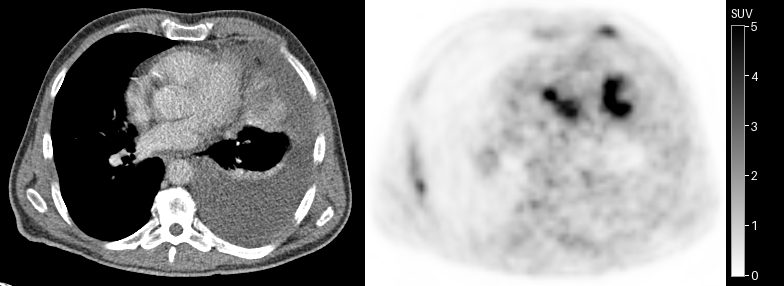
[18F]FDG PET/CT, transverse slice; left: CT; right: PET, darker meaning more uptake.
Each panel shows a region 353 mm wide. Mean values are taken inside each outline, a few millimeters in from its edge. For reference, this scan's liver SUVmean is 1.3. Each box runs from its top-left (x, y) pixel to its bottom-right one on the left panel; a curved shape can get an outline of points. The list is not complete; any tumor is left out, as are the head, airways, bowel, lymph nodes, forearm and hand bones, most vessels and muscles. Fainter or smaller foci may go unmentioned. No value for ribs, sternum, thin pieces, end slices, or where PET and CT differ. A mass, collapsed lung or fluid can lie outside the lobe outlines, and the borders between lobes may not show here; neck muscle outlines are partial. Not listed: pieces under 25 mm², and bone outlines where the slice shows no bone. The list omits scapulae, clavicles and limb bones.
The slice passes through the chest.
Outlined structures:
Left lower lobe: (204, 127) to (283, 169); SUVmean about 0.7, below the liver
Right lower lobe: (59, 150) to (163, 240) and (124, 141) to (132, 151); SUVmean about 0.5, well below the liver
Right middle lobe: (52, 36) to (172, 174); SUVmean about 0.3, well below the liver
Left upper lobe: outline (278, 147) (283, 147) (283, 154) (269, 169) (234, 170) (246, 169) (252, 165) (260, 164) (271, 156)
Right upper lobe: outline (127, 33) (151, 35) (129, 41) (111, 54) (84, 61) (73, 68) (96, 42)
Myocardium: (182, 56) to (240, 126); SUVmean about 1.9, above the liver
Left atrium: (142, 112) to (206, 152); SUVmean about 1.3, similar to the liver
Right atrium: (121, 75) to (149, 123); SUVmean about 0.9, below the liver
Left ventricle: (181, 67) to (229, 120); SUVmean about 2.7, well above the liver
Right ventricle: (152, 47) to (212, 86); SUVmean about 1.1, below the liver
Aorta: (152, 87) to (181, 118) and (167, 159) to (194, 184); SUVmean about 1.4, similar to the liver
Left deep back muscles: (176, 246) to (221, 266); SUVmean about 0.8
Right deep back muscles: (132, 246) to (168, 263); SUVmean about 0.9
Sternum: (167, 23) to (204, 40)
Vertebrae (parts of two levels): (142, 191) to (210, 251) and (170, 247) to (175, 260); SUVmean about 1.4
Right ribs: (52, 73) to (63, 97) and (44, 135) to (52, 158) and (53, 187) to (69, 223) and outline (154, 216) (158, 224) (134, 248) (110, 248) (109, 244) (134, 234)
Left ribs: (289, 56) to (315, 97) and (315, 138) to (323, 163) and (295, 189) to (314, 223) and outline (196, 218) (216, 237) (232, 246) (271, 249) (260, 257) (242, 257) (219, 251) (194, 226)
There is a focus of increased uptake in the chest, left of the midline (peak over SUV 5, where the scale ends), at (245, 75) to (268, 120). Focal uptake in the chest, left of the midline, at (234, 27) to (249, 36): peak SUV 3.8 in this picture. There is a focus of increased uptake in the chest, right of the midline, next to the right lower lobe and a right rib (peak SUV 3.5 in this picture), at (51, 181) to (58, 189).